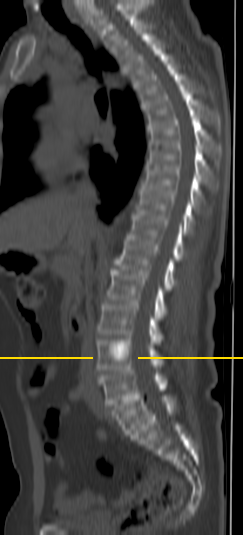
Sagittal CT along the spine; the yellow line, broken over the vertebra, marks the level of the next picture.
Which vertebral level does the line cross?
The line crosses the L3 vertebral body.
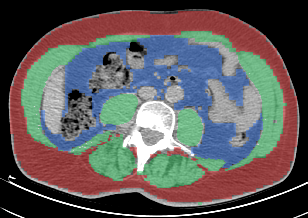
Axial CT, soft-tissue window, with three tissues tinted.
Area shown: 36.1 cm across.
Body composition at L3:
Red: subcutaneous fat, 207 cm²
Blue: visceral fat, 130 cm²
Green: skeletal muscle, 148 cm²